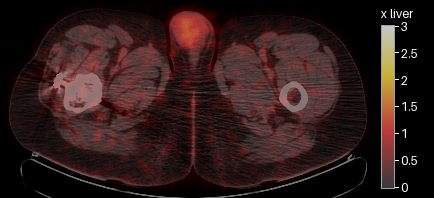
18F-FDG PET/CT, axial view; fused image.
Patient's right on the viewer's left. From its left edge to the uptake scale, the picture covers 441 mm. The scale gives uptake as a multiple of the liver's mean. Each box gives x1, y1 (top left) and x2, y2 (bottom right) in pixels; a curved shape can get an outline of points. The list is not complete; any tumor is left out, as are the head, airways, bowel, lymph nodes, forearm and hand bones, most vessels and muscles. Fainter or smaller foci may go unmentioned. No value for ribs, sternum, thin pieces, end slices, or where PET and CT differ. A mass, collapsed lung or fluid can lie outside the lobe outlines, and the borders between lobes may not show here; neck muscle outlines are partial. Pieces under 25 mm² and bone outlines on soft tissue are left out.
Upper thighs.
Outlined structures:
- Left gluteus maximus: x1=247 y1=124 x2=312 y2=160; about 0.3 x liver
- Right gluteus maximus: x1=62 y1=122 x2=135 y2=154; about 0.3 x liver
- Left femur: x1=279 y1=81 x2=307 y2=111; about 0.3 x liver
- Right femur: x1=64 y1=73 x2=101 y2=112; about 0.4 x liver